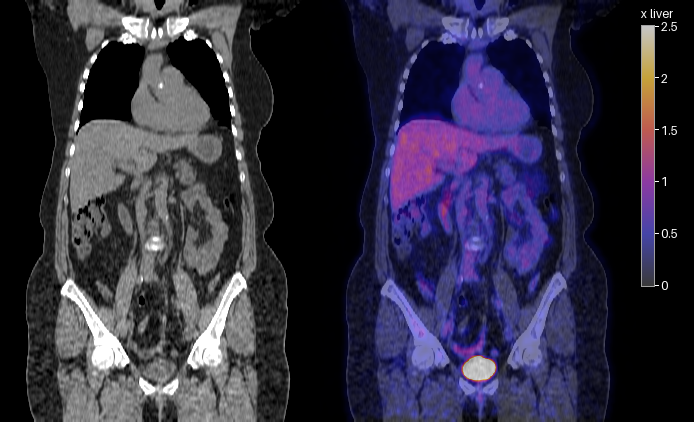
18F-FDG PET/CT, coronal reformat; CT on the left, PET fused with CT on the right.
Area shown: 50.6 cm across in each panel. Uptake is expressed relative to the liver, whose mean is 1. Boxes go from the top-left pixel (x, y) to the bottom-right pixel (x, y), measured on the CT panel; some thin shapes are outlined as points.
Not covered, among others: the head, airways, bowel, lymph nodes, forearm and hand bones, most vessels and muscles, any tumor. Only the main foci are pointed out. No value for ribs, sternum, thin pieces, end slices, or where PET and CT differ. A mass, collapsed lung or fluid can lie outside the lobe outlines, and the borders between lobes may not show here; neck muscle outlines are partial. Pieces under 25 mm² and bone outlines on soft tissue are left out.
The plane lies in the middle of the trunk.
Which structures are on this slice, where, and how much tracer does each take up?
[{"structure": "urinary bladder", "location": "(141, 359) to (175, 380)", "uptake": "peak above 2.5 times the liver's mean, the top of the scale"}, {"structure": "liver", "location": "(70, 119) to (195, 212)", "uptake": "here 1.0 times the whole liver's mean"}, {"structure": "left lower lobe", "location": "(219, 122) to (231, 127)"}, {"structure": "right lower lobe", "location": "(79, 109) to (121, 127)"}, {"structure": "right middle lobe", "location": "(81, 81) to (137, 118)", "uptake": "mean uptake 0.2 times the liver's"}, {"structure": "left upper lobe", "location": "(166, 38) to (229, 121)", "uptake": "mean uptake 0.2 times the liver's"}, {"structure": "right upper lobe", "location": "(86, 44) to (142, 87)", "uptake": "mean uptake 0.2 times the liver's"}, {"structure": "pancreas", "location": "(177, 159) to (195, 183)", "uptake": "mean uptake 0.6 times the liver's"}, {"structure": "stomach", "location": "(188, 134) to (221, 162)", "uptake": "mean uptake 0.6 times the liver's"}, {"structure": "left thyroid lobe", "location": "(158, 0) to (169, 15)"}, {"structure": "right thyroid lobe", "location": "(146, 0) to (157, 15)"}, {"structure": "myocardium", "location": "(166, 88) to (210, 130)", "uptake": "mean uptake 0.7 times the liver's"}, {"structure": "right atrium", "location": "(130, 81) to (157, 127)", "uptake": "mean uptake 0.7 times the liver's"}, {"structure": "left ventricle", "location": "(177, 94) to (205, 127)", "uptake": "mean uptake 0.7 times the liver's"}, {"structure": "right ventricle", "location": "(155, 100) to (175, 130)", "uptake": "mean uptake 0.6 times the liver's"}, {"structure": "aorta", "location": "(142, 56) to (162, 96) and (155, 181) to (168, 230)", "uptake": "mean uptake 0.7 times the liver's"}, {"structure": "left iliac artery", "location": "(153, 272) to (158, 280) and (175, 300) to (179, 308)"}, {"structure": "right iliac artery", "location": "(136, 275) to (143, 283)"}, {"structure": "right external iliac artery", "location": "(125, 322) to (128, 324)"}, {"structure": "left external iliac vein", "location": "(184, 325) to (191, 340)"}, {"structure": "left common iliac vein", "location": "(145, 272) to (152, 280)"}, {"structure": "right external iliac vein", "location": "(120, 325) to (126, 337)"}, {"structure": "right common iliac vein", "location": "(140, 266) to (148, 274)"}, {"structure": "inferior vena cava", "location": "(136, 184) to (146, 240) and (142, 247) to (154, 262)"}, {"structure": "portal and splenic vein", "location": "(119, 159) to (141, 177) and (175, 172) to (179, 177)"}, {"structure": "junction of the right ventricular outflow tract and the main pulmonary artery", "location": "(162, 69) to (184, 93)", "uptake": "mean uptake 0.6 times the liver's"}, {"structure": "left gluteus medius", "location": "(235, 291) to (252, 343)", "uptake": "mean uptake 0.2 times the liver's"}, {"structure": "right gluteus medius", "location": "(56, 306) to (75, 349)", "uptake": "mean uptake 0.3 times the liver's"}, {"structure": "left gluteus minimus", "location": "(226, 303) to (239, 349)", "uptake": "mean uptake 0.2 times the liver's"}, {"structure": "right gluteus minimus", "location": "(71, 303) to (86, 346)", "uptake": "mean uptake 0.3 times the liver's"}, {"structure": "left iliopsoas", "location": "(174, 269) to (227, 337) and (213, 356) to (229, 387)", "uptake": "mean uptake 0.3 times the liver's"}, {"structure": "right iliopsoas", "location": "outline (129, 263) (133, 263) (135, 272) (130, 302) (119, 333) (116, 334) (116, 337) (112, 337) (103, 322) (93, 312) (87, 302) (87, 297) (97, 303) (98, 306) (103, 306) (104, 309) (112, 309) (117, 296) (120, 278) and (88, 372) to (101, 390)", "uptake": "mean uptake 0.3 times the liver's"}, {"structure": "left ilium and acetabulum", "location": "outline (236, 272) (239, 272) (245, 281) (245, 287) (242, 287) (229, 303) (226, 318) (220, 331) (219, 343) (213, 343) (212, 346) (208, 346) (201, 365) (192, 368) (191, 365) (188, 365) (188, 356) (191, 355) (191, 350) (196, 341) (202, 337) (210, 322) (213, 321)", "uptake": "mean uptake 0.4 times the liver's"}, {"structure": "left pubic bone", "location": "(163, 381) to (177, 393)"}, {"structure": "right ilium and acetabulum", "location": "outline (68, 278) (73, 281) (94, 315) (102, 322) (105, 330) (112, 334) (113, 338) (116, 338) (127, 356) (127, 365) (119, 368) (118, 365) (115, 365) (114, 356) (107, 349) (98, 349) (94, 334) (87, 324) (87, 319) (82, 312) (81, 306) (70, 296) (64, 296) (61, 293)", "uptake": "mean uptake 0.5 times the liver's"}, {"structure": "right pubic bone", "location": "(139, 378) to (154, 393)"}, {"structure": "left clavicle", "location": "(167, 19) to (187, 37)", "uptake": "mean uptake 0.3 times the liver's"}, {"structure": "right clavicle", "location": "(123, 19) to (148, 37)", "uptake": "mean uptake 0.3 times the liver's"}, {"structure": "left femur", "location": "(203, 347) to (221, 365)", "uptake": "mean uptake 0.2 times the liver's"}, {"structure": "right femur", "location": "(92, 347) to (113, 368)", "uptake": "mean uptake 0.4 times the liver's"}, {"structure": "sternum", "location": "(152, 28) to (162, 37)"}, {"structure": "vertebra", "location": "(151, 244) to (157, 249)"}, {"structure": "right ribs", "location": "(120, 34) to (130, 43) and (102, 41) to (108, 46) and (91, 53) to (96, 62) and (84, 69) to (88, 77) and (80, 84) to (84, 93) and (78, 100) to (82, 112) and (75, 119) to (78, 130) and (70, 147) to (73, 155) and (65, 169) to (68, 177)"}, {"structure": "left ribs", "location": "(187, 31) to (196, 40) and (206, 41) to (210, 46) and (217, 53) to (221, 62) and (224, 72) to (228, 80) and (229, 88) to (231, 96) and (230, 106) to (234, 115) and (232, 125) to (236, 137) and (236, 150) to (240, 158) and (240, 172) to (244, 180)"}]